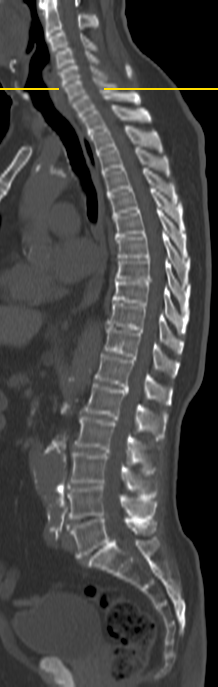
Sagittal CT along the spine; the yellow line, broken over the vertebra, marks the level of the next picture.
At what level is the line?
The slice is at C6.
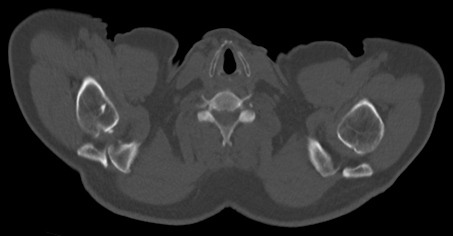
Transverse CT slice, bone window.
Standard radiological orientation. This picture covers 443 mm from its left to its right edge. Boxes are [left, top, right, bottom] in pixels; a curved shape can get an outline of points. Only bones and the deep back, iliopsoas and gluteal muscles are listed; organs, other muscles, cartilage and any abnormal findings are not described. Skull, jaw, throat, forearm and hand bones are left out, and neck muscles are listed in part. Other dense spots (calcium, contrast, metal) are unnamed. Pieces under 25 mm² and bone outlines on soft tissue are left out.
C6 vertebra at outline 222,91 230,91 240,99 250,94 242,101 242,107 210,110 223,127 232,127 239,117 253,119 236,122 228,136 230,144 223,144 222,133 215,123 200,121 197,116 209,106 197,106 205,101 202,96 210,101. Part of C7: [239, 110, 255, 118]. Left clavicle: [305, 136, 335, 175]. The right clavicle is at [108, 141, 141, 171]. Left humerus at [336, 99, 383, 154]. Right humerus: [75, 76, 119, 138]. Left scapula at [342, 163, 371, 178]. Right scapula at [78, 143, 108, 167]. The left deep back muscles (part) are at [234, 128, 256, 163]. Right deep back muscles (part) at [194, 131, 218, 160].